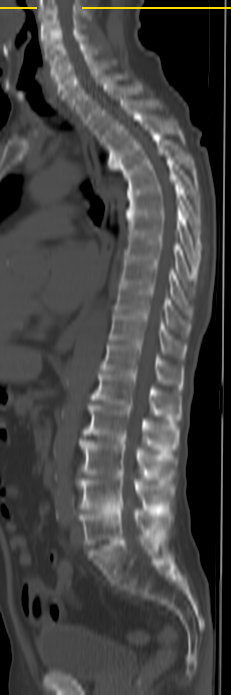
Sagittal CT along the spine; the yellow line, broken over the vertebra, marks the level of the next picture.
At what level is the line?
The slice is at C2.
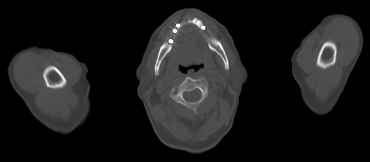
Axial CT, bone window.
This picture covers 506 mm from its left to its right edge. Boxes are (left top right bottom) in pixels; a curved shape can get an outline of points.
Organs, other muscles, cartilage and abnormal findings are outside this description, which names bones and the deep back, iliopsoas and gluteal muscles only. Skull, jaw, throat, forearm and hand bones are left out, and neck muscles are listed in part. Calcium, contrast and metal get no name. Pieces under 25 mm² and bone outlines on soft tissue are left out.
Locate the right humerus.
At (43 65 66 88).
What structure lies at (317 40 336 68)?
Left humerus.
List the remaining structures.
C2: (170 77 207 112)